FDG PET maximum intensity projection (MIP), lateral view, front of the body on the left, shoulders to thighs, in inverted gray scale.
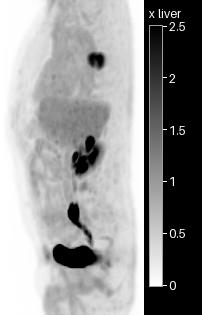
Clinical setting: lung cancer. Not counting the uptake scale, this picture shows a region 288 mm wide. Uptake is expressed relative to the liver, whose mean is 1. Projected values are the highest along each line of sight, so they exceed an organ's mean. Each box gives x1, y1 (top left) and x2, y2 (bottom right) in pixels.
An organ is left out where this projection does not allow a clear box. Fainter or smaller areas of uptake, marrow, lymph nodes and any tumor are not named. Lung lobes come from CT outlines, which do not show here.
Liver x1=34 y1=93 x2=111 y2=158: around 1.1 on the scale as projected. The bladder is at x1=51 y1=244 x2=98 y2=268, peak above the display maximum of 2.5 x liver. The kidney region is at x1=66 y1=129 x2=105 y2=183, peak above the display maximum of 2.5 x liver.
There is a focus of increased uptake at the level of the chest (peak above the display maximum of 2.5 x liver), at x1=86 y1=52 x2=105 y2=70.
There is also increased uptake at x1=70 y1=204 x2=91 y2=240 on this projection (peak above the display maximum of 2.5 x liver).